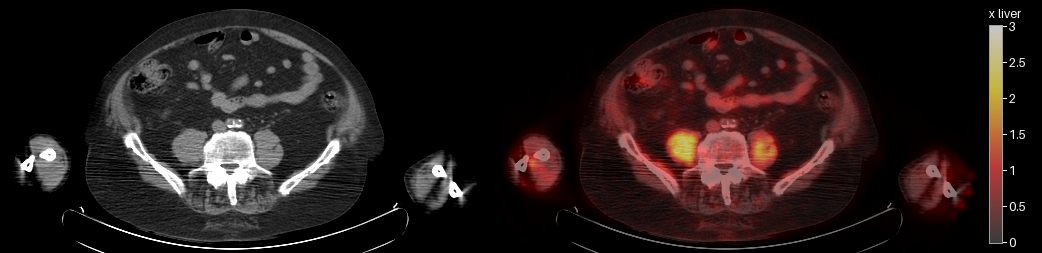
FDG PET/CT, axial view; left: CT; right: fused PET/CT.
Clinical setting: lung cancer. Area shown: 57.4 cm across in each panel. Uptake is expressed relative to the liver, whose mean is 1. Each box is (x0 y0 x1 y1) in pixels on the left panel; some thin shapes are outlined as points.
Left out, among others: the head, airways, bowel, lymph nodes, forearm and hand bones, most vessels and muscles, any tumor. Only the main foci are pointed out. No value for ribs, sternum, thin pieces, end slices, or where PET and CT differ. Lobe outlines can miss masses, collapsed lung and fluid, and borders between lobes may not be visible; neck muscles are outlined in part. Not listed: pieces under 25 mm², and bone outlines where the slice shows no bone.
Level of the iliac crests.
Outlined structures:
- Left common iliac artery: (234 119 242 127)
- Right common iliac artery: (226 119 233 127)
- Inferior vena cava: (212 121 224 130)
- Left deep back muscles: (238 186 276 213); mean uptake 0.3 times the liver's
- Right deep back muscles: (186 184 226 213); mean uptake 0.4 times the liver's
- Left gluteus medius: outline 326,166 329,166 330,170 315,186 308,190 300,190 305,181
- Right gluteus medius: outline 133,157 140,159 161,176 170,185 171,190 165,191 146,180 136,167; mean uptake 0.5 times the liver's
- Left psoas: (255 131 281 166); mean uptake 1.5 times the liver's
- Right psoas: (173 130 204 163); no mean, as the focus overlaps it
- Left ilium: outline 332,141 338,142 337,152 283,194 280,191 283,183 311,166
- Right ilium: outline 131,133 137,136 145,152 155,162 181,181 181,193 126,145 125,137
- Vertebra: (190 132 270 204); mean uptake 0.8 times the liver's
Focal uptake in the right psoas, at (180 135 199 158): peak uptake 2.4 times the liver's mean.